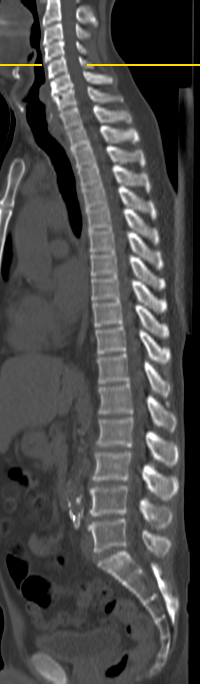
Sagittal CT along the spine; the yellow line, broken over the vertebra, marks the level of the next picture.
The line runs through the body of C5.
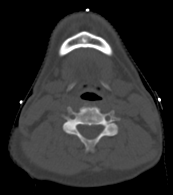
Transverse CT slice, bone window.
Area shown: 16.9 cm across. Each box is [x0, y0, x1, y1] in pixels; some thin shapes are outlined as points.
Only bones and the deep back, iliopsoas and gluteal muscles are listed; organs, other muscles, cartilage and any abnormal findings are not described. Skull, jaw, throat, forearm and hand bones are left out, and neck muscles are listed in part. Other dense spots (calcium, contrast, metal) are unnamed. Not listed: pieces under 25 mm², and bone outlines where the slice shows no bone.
Anatomy:
C5 vertebra: [64, 106, 120, 150]